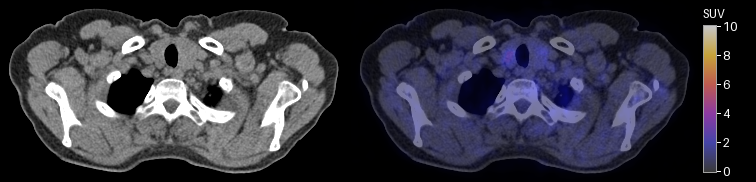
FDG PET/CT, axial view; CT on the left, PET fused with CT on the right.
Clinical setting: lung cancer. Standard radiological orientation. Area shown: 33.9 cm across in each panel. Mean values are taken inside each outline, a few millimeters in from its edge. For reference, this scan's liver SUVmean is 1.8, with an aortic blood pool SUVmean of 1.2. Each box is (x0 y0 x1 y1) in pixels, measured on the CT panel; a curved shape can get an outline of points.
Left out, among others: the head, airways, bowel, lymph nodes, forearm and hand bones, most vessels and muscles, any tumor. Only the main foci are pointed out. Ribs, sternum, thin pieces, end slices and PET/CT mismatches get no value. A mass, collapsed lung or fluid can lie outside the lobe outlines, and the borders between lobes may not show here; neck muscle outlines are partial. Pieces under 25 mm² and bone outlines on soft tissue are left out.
Level of the thoracic inlet.
Upper lobe of the left lung: (208 90 218 101). Upper lobe of the right lung, (110 71 150 112), mean SUV 0.5, well below the liver. The left lobe of the thyroid is at (173 38 192 68), mean SUV 1.4, below the liver. Right lobe of the thyroid: (151 38 172 66). Left paraspinal muscles (173 117 200 142): mean SUV 1.0. Right paraspinal muscles (136 116 164 139): mean SUV 0.7. Left clavicle: (199 37 222 55). Right clavicle (122 36 144 53): mean SUV 0.3. Left scapula, outline 283,81 298,88 305,82 306,87 299,98 284,109 279,146 270,150 274,132 270,127 260,127 263,114, mean SUV 1.1. Right scapula, outline 50,83 63,87 81,124 70,127 69,146 63,143 59,104 46,92, mean SUV 1.0. The vertebrae (parts of two levels) are at (156 79 186 98) and outline 158,93 167,96 161,102 165,113 175,114 181,104 176,97 184,96 204,121 198,124 186,113 168,118 160,112 139,119 139,111 152,103, mean SUV 1.2. Right ribs at (107 73 120 82) and (144 86 154 102) and (97 102 115 116). The left ribs are at (219 79 230 92) and outline 190,90 204,107 214,111 233,113 233,115 224,121 213,121 206,118 191,102.
There is a focus of increased uptake in the right lobe of the thyroid (SUV up to 2.6 here), at (156 52 160 59).